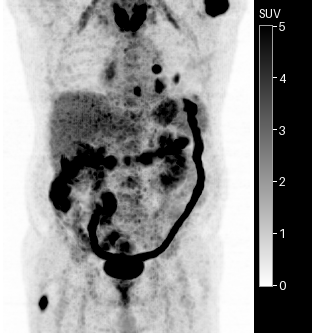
FDG PET of the trunk, maximum intensity projection, seen from the front, from the shoulders to the upper thighs; darker means more uptake.
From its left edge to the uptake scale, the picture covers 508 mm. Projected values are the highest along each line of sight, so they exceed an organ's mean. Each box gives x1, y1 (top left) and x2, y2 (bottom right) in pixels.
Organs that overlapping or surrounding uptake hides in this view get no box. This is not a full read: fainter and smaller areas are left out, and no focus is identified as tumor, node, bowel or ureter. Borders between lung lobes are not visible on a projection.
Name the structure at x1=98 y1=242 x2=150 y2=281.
Urinary bladder, peak over SUV 5, where the scale ends.
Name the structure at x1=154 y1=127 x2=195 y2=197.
Left kidney, peak over SUV 5, where the scale ends.
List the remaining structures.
Right kidney: x1=59 y1=137 x2=111 y2=200; peak over SUV 5, where the scale ends
Liver: x1=48 y1=91 x2=147 y2=187; projected value about SUV 3.2
There is a focus of increased uptake at the level of the lower neck, 18 cm left of the midline (peak over SUV 5, where the scale ends), at x1=204 y1=0 x2=229 y2=17. Increased uptake over the spine covers x1=110 y1=0 x2=151 y2=38 (peak over SUV 5, where the scale ends). Increased uptake in the lower chest or upper abdomen, left of the midline covers x1=182 y1=98 x2=204 y2=160 (peak over SUV 5, where the scale ends). There is a focus of increased uptake in the chest, left of the midline (peak over SUV 5, where the scale ends), at x1=151 y1=64 x2=162 y2=74. Focal uptake in the chest, left of the midline, at x1=153 y1=77 x2=166 y2=94: peak over SUV 5, where the scale ends. There is a focus of increased uptake over the spine (peak over SUV 5, where the scale ends), at x1=126 y1=176 x2=135 y2=188.
Further increased uptake at x1=132 y1=136 x2=189 y2=167, x1=116 y1=283 x2=130 y2=303 and x1=38 y1=295 x2=48 y2=311 (highest among them: peak over SUV 5, where the scale ends) lies outside the named organs, though on this projection it may overlap them. There is also increased uptake at x1=48 y1=153 x2=118 y2=213, x1=144 y1=159 x2=205 y2=258 and x1=81 y1=202 x2=123 y2=260 on this projection (highest among them: peak over SUV 5, where the scale ends).